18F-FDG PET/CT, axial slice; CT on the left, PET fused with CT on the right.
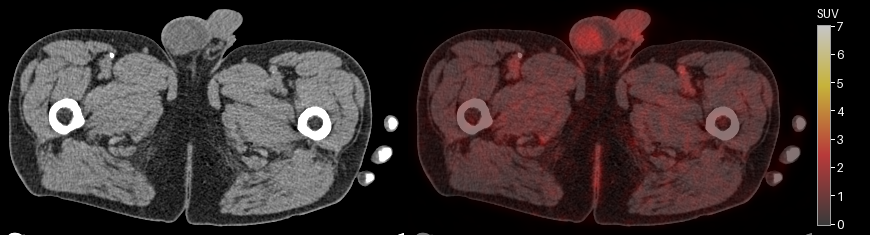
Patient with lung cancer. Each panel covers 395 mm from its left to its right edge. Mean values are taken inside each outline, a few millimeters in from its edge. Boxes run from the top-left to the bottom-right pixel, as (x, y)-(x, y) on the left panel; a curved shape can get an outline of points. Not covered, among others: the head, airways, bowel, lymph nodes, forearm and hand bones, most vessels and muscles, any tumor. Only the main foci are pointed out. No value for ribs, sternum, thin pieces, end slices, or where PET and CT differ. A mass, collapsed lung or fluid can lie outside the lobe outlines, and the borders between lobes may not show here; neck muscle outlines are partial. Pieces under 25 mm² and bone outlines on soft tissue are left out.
Upper thighs.
The left gluteus maximus is at (228, 151)-(330, 211), mean SUV 0.7. Right gluteus maximus, (43, 144)-(150, 202), mean SUV 0.6. Left femur (298, 106)-(330, 140): mean SUV 0.7. Right femur (49, 98)-(83, 133): mean SUV 0.8.